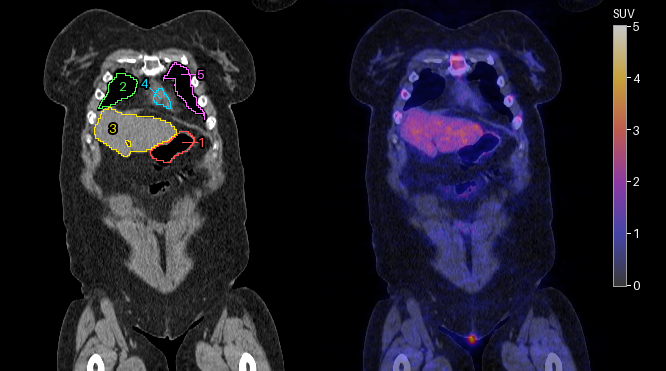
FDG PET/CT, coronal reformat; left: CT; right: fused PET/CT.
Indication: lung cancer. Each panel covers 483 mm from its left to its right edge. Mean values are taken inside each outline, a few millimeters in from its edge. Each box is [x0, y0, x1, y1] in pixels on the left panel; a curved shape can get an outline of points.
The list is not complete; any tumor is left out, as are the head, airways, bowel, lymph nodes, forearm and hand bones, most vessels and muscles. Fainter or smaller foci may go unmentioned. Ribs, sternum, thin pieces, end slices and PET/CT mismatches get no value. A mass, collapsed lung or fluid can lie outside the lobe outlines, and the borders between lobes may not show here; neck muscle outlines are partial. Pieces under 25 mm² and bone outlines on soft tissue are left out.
The plane lies in the front part of the trunk.
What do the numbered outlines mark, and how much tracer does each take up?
1: stomach with its contents, mean SUV 0.8
2: middle lobe of the right lung
3: liver, mean SUV 2.1
4: right ventricle
5: upper lobe of the left lung, mean SUV 0.3
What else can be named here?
Upper lobe of the right lung: [117, 69, 122, 72]
Left femur: [239, 352, 255, 370]; mean SUV 0.5
Right femur: [87, 354, 103, 370]; mean SUV 0.6
Sternum: [142, 56, 161, 76]
Right ribs: [117, 60, 122, 61] and [103, 71, 110, 81] and [95, 90, 102, 98] and [87, 112, 94, 123]
Left ribs: [181, 56, 187, 63] and [191, 77, 197, 85] and [198, 96, 206, 106] and [207, 116, 214, 128]